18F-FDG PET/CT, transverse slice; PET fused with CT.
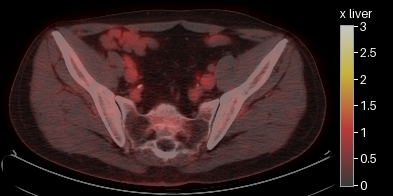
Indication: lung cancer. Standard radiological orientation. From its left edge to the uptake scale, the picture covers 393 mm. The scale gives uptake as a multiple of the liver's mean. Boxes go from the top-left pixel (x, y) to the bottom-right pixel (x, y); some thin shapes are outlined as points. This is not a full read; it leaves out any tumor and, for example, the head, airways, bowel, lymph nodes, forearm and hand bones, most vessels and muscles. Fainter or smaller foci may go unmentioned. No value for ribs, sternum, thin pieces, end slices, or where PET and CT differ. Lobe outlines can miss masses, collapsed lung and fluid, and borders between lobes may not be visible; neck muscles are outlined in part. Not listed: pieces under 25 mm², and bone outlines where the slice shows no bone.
Pelvis.
On this slice:
Left iliac artery: (208, 65) to (212, 71)
Right iliac artery: (124, 57) to (131, 66)
Left iliac vein: (200, 74) to (214, 89)
Right iliac vein: (125, 68) to (136, 82)
Left deep back muscles: (175, 156) to (192, 166)
Right deep back muscles: (134, 150) to (159, 166); mean uptake 0.3 times the liver's
Left gluteus maximus: (206, 124) to (290, 167); mean uptake 0.2 times the liver's
Right gluteus maximus: (39, 116) to (126, 166); mean uptake 0.2 times the liver's
Left gluteus medius: outline (294, 59) (298, 60) (301, 68) (303, 98) (300, 109) (289, 117) (233, 131) (232, 128) (239, 118) (281, 84); mean uptake 0.2 times the liver's
Right gluteus medius: (31, 51) to (101, 128); mean uptake 0.3 times the liver's
Left gluteus minimus: outline (286, 49) (290, 51) (291, 58) (278, 82) (270, 91) (250, 101) (250, 96) (267, 80); mean uptake 0.2 times the liver's
Right gluteus minimus: outline (50, 42) (55, 46) (67, 71) (87, 93) (89, 101) (69, 89) (57, 75) (48, 54); mean uptake 0.3 times the liver's
Left iliopsoas: (211, 39) to (276, 91); mean uptake 0.2 times the liver's
Right iliopsoas: (69, 37) to (124, 87); mean uptake 0.3 times the liver's
Left ilium: outline (283, 39) (286, 43) (265, 81) (243, 101) (222, 137) (209, 149) (207, 143) (220, 98) (241, 85); mean uptake 0.4 times the liver's
Right ilium: outline (53, 31) (59, 33) (85, 70) (113, 94) (124, 136) (122, 146) (111, 136) (92, 96) (71, 75) (52, 35); mean uptake 0.4 times the liver's
Sacrum: (116, 97) to (217, 160); mean uptake 0.4 times the liver's